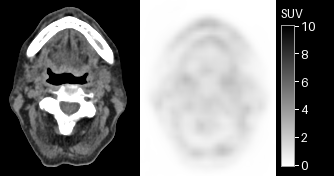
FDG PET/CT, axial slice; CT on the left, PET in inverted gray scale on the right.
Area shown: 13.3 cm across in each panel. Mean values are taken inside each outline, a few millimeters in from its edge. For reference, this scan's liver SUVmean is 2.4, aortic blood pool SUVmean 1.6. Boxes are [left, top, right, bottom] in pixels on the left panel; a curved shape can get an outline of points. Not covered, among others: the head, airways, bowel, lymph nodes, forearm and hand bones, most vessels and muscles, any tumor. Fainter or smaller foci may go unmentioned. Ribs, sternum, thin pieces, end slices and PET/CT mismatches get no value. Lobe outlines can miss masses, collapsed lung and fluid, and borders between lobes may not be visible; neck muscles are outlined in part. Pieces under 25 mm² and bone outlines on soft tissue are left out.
Level of the upper cervical spine.
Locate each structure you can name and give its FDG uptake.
Anatomy and uptake:
- Cervical vertebrae (parts of two levels): [40, 87, 94, 116] and [50, 109, 79, 134]